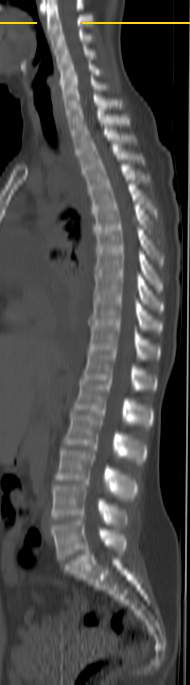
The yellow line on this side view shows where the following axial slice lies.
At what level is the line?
The line runs through the body of C2.
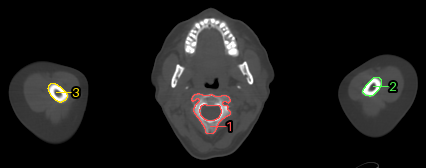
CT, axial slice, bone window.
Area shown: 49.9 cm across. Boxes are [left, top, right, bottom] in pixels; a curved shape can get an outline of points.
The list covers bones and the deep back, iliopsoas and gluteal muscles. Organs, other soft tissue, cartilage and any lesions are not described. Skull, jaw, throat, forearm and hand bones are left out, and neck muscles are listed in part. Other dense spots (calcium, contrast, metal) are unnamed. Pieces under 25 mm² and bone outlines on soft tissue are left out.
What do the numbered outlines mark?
1: C2 vertebra
2: left humerus
3: right humerus